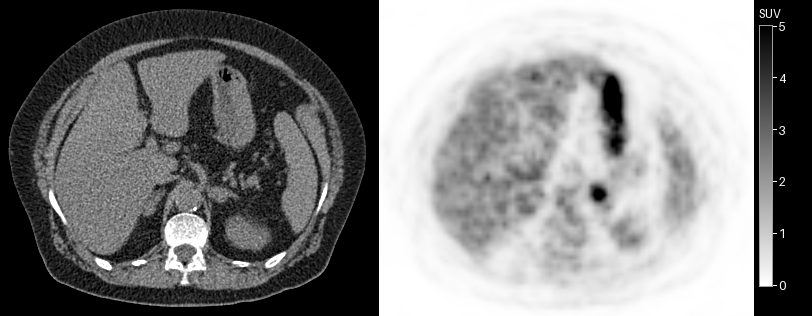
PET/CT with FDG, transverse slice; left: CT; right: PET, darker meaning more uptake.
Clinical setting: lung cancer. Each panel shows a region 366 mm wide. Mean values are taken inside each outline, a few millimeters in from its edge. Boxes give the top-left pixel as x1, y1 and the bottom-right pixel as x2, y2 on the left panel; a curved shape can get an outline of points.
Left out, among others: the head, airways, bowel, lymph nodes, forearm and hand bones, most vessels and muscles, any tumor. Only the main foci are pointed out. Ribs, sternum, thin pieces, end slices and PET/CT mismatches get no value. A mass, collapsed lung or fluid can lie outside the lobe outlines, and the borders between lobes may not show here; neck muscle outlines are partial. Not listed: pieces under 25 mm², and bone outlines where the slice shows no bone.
Abdomen.
Structures:
- Left adrenal gland: x1=210 y1=187 x2=235 y2=201; no mean, as the focus overlaps it
- Right adrenal gland: x1=143 y1=190 x2=163 y2=215
- Left kidney: x1=226 y1=215 x2=269 y2=249; SUVmean about 2.0
- Liver: x1=55 y1=50 x2=225 y2=254; SUVmean about 2.1
- Spleen: x1=273 y1=111 x2=317 y2=232; SUVmean about 1.8
- Stomach: x1=209 y1=64 x2=255 y2=147; SUVmean about 4.2; in or next to it: peak over SUV 5, where the scale ends
- Aorta: x1=175 y1=187 x2=200 y2=210; SUVmean about 2.0
- Inferior vena cava: x1=153 y1=170 x2=174 y2=183
- Portal and splenic vein: x1=133 y1=136 x2=157 y2=155 and x1=241 y1=176 x2=257 y2=186
- Left deep back muscles: x1=195 y1=264 x2=255 y2=287; SUVmean about 0.7
- Right deep back muscles: x1=116 y1=264 x2=179 y2=286; SUVmean about 0.7
- Vertebrae (parts of two levels): x1=164 y1=213 x2=206 y2=269 and x1=172 y1=261 x2=199 y2=283
- Right ribs: x1=49 y1=190 x2=65 y2=221 and x1=95 y1=258 x2=111 y2=269 and x1=132 y1=260 x2=145 y2=264
- Left ribs: x1=318 y1=184 x2=326 y2=209 and x1=266 y1=252 x2=285 y2=266 and x1=233 y1=261 x2=248 y2=266
Focal uptake in the left adrenal gland, at x1=213 y1=187 x2=226 y2=200: peak over SUV 5, where the scale ends.